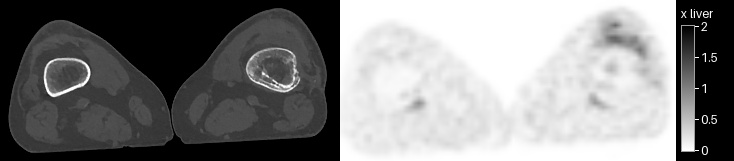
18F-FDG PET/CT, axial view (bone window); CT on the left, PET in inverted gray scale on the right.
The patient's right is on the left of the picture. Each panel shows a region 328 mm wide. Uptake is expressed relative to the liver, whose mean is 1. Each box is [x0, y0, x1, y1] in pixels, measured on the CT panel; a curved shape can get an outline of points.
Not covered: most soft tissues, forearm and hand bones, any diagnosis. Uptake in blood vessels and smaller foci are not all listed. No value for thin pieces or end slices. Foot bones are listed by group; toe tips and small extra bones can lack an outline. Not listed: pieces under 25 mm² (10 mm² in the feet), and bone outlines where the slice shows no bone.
The slice passes through the thighs.
Structures:
- Left femur: [246, 46, 300, 91]; mean uptake 0.2 times the liver's
- Right femur: [43, 57, 91, 96]; mean uptake 0.1 times the liver's